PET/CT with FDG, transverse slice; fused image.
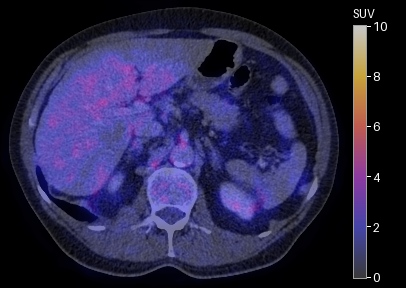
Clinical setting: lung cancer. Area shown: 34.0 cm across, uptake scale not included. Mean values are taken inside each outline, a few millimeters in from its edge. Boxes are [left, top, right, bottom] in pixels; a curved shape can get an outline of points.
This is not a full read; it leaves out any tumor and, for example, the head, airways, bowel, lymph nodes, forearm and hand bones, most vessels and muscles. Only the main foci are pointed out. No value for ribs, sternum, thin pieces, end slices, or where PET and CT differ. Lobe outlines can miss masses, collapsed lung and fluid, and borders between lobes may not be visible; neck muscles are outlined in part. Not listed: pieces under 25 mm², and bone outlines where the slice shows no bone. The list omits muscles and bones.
The slice passes through the abdomen.
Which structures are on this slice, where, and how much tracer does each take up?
Anatomy and uptake:
- Left adrenal gland: [204, 137, 220, 166]
- Right adrenal gland: [127, 137, 146, 160]
- Left kidney: [219, 182, 254, 220]; SUVmean 2.3
- Right kidney: [107, 173, 123, 192]
- Liver: [35, 38, 212, 194]; SUVmean 2.2
- Pancreas: [187, 91, 238, 129]; SUVmean 1.5
- Spleen: [227, 143, 305, 205]; SUVmean 1.3
- Stomach: [183, 39, 242, 90]; SUVmean 0.3
- Aorta: [170, 144, 192, 164]; SUVmean 2.1
- Inferior vena cava: [135, 121, 162, 136]; SUVmean 1.8
- Portal and splenic vein: [113, 101, 152, 115] and [258, 156, 265, 166]